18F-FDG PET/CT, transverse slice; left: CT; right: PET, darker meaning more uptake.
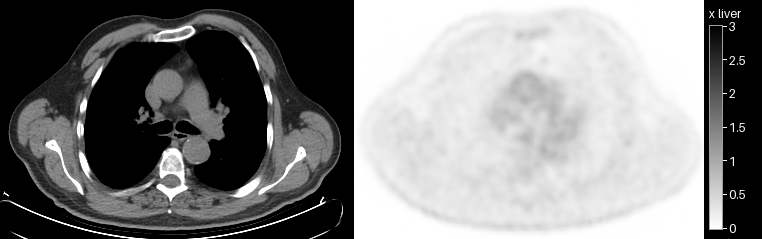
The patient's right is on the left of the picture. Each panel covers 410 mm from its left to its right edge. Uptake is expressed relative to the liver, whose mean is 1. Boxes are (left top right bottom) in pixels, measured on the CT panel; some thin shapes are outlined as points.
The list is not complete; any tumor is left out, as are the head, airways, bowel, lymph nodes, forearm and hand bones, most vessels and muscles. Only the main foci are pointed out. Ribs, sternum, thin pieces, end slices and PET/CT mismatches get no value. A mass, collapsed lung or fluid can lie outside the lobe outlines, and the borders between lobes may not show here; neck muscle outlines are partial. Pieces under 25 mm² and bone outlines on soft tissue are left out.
Thoracic level.
The left lower lobe is at (195 138 264 189), mean uptake 0.3 times the liver's. Right lower lobe outline 160,137 166,137 169,142 160,152 153,168 143,178 119,188 101,182 97,176 126,165: mean uptake 0.4 times the liver's. The left upper lobe is at (186 30 265 148), mean uptake 0.3 times the liver's. Right upper lobe, (85 43 177 175), mean uptake 0.3 times the liver's. The aorta is at (183 135 210 164) and (164 79 180 96) and (154 70 177 88), mean uptake 0.7 times the liver's. The pulmonary artery is at (184 84 221 138), mean uptake 0.8 times the liver's. Left deep back muscles, (174 193 208 210), mean uptake 0.4 times the liver's. Right deep back muscles, (135 190 166 209), mean uptake 0.4 times the liver's. Left scapula: outline 300,147 303,148 305,152 304,156 296,161 279,181 259,193 262,188 274,183 283,175. Right scapula at outline 51,140 54,140 59,146 65,168 69,175 79,183 82,192 65,172 59,154 46,145 46,143. Sternum: (155 26 195 41). The vertebra is at (157 149 186 199), mean uptake 0.5 times the liver's. The right ribs are at (91 68 101 86) and (81 99 86 113) and (77 123 82 138) and (80 153 89 177). Left ribs at (248 49 258 69) and (264 86 271 103) and (267 125 272 148) and (232 179 258 197).